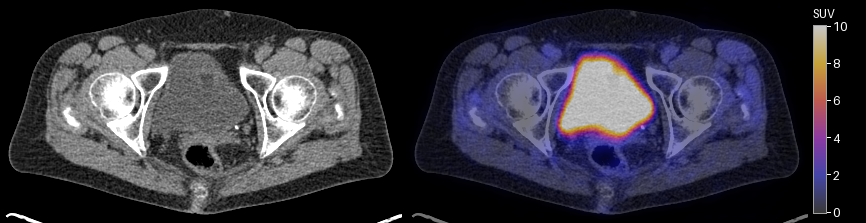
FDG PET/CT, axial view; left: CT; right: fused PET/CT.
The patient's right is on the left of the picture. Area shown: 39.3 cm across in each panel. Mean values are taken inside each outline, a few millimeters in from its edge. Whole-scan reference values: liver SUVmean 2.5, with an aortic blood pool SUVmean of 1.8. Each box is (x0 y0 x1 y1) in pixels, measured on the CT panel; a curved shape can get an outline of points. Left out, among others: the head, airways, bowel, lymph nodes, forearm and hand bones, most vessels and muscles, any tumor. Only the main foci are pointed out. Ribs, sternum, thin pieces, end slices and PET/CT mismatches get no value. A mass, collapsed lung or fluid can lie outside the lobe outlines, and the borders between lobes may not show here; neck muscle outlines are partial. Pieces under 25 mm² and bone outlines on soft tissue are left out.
Pelvis.
Structures:
- Urinary bladder: (157 53 247 131); peak above SUV 10, the top of the scale
- Left external iliac or femoral artery: (263 45 271 55)
- Right external iliac or femoral artery: (136 45 146 55)
- Left external iliac or femoral vein: (255 48 265 62)
- Right external iliac or femoral vein: (143 48 155 59)
- Left gluteus maximus: outline 349,129 354,129 359,147 348,158 266,187 231,195 221,192 224,182 236,174 280,162 304,146 340,136; SUVmean 0.7
- Right gluteus maximus: outline 53,129 111,149 141,165 168,171 177,179 178,190 163,192 72,161 53,147 50,141; SUVmean 0.8
- Left gluteus medius: (333 125 342 130)
- Right gluteus medius: (52 86 66 124)
- Left iliopsoas: (264 48 303 73); SUVmean 0.9
- Right iliopsoas: (106 46 138 67); SUVmean 0.8
- Left hip bone around the acetabulum: outline 239,66 274,77 275,87 273,85 265,97 266,108 273,117 303,123 299,130 263,158 259,155 264,141 263,119 255,96 239,78; SUVmean 0.9
- Right hip bone around the acetabulum: outline 161,66 168,66 168,75 165,82 152,92 146,106 142,125 145,150 139,155 107,123 113,117 125,116 129,112 134,114 138,110 141,92 130,82 133,74 141,69; SUVmean 0.8
- Left femur: (272 75 316 122) and (336 105 342 117); SUVmean 0.6
- Right femur: (89 72 135 120) and (64 107 79 128); SUVmean 0.6